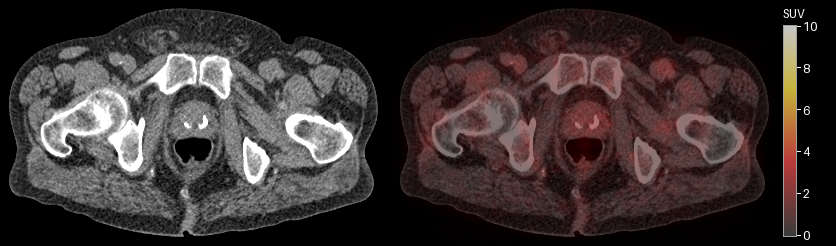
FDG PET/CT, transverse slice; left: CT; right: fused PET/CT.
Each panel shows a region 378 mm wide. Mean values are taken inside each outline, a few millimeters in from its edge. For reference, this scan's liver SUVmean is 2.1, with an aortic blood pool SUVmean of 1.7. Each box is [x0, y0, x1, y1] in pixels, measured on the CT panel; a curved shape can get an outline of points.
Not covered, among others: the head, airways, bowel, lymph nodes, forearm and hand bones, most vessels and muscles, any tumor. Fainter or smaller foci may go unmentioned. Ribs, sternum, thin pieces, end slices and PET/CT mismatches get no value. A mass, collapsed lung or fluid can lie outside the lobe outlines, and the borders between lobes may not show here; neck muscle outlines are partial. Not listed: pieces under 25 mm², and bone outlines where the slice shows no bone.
Pelvis.
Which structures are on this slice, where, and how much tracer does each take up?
| Structure | Location | Uptake |
|---|---|---|
| right femoral artery | [109, 53, 121, 64] | - |
| left femoral vein | [259, 62, 272, 77] | - |
| right femoral vein | [122, 55, 135, 72] | - |
| left gluteus maximus | [206, 164, 353, 215] | mean SUV 0.6 |
| right gluteus maximus | [31, 158, 170, 215] | mean SUV 0.5 |
| left iliopsoas muscle | [285, 76, 316, 107] | mean SUV 1.1 |
| right iliopsoas muscle | [76, 61, 108, 86] | mean SUV 1.2 |
| left pubis | [199, 55, 232, 98] | mean SUV 1.2 |
| left ischium | [243, 136, 269, 183] | mean SUV 0.9 |
| right pubis | [150, 53, 196, 94] | mean SUV 1.1 |
| right ischium | [108, 118, 144, 171] | mean SUV 1.0 |
| left femur | [285, 113, 352, 163] | mean SUV 0.6 |
| right femur | [41, 88, 127, 156] | mean SUV 0.7 |